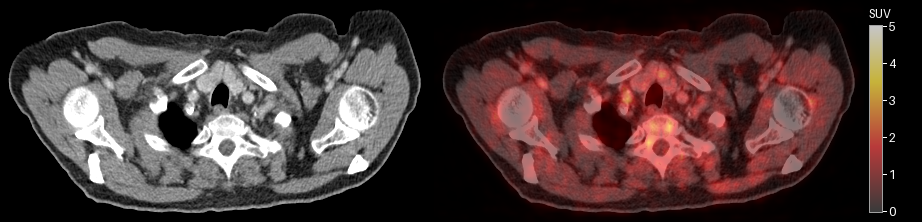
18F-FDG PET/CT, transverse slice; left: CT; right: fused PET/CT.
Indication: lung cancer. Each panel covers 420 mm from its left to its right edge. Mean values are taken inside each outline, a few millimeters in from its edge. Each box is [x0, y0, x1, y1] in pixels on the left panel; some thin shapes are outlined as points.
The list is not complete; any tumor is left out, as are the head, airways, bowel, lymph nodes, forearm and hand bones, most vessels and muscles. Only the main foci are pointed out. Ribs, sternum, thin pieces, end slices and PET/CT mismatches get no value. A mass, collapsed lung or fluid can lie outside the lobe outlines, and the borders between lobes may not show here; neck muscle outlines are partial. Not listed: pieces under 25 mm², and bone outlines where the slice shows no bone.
Lower neck and top of the chest.
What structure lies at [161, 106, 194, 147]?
Right upper lobe.
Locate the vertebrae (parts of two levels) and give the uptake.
At [209, 115, 243, 133] and outline 214,135 225,137 217,145 223,157 229,157 237,147 232,137 259,146 266,154 263,157 240,154 227,174 213,157 192,153 208,145; SUVmean 1.8.
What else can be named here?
Left thyroid lobe: [220, 66, 243, 95]; SUVmean 1.7
Right deep back muscles: [189, 158, 220, 185]; SUVmean 1.1
Right humerus: [63, 86, 100, 130]; SUVmean 0.7
Right clavicle: [171, 61, 205, 83]; SUVmean 1.1
Right scapula: outline 100,116 104,128 124,148 120,156 108,146 97,146 75,134 and [88, 152, 102, 182]; SUVmean 0.9
Right thyroid lobe: [197, 68, 219, 92]; SUVmean 1.5
Left ribs: [274, 114, 290, 125] and [246, 130, 279, 151]
Left humerus: [338, 86, 378, 132]; SUVmean 0.4
Right ribs: [150, 100, 165, 113] and [192, 127, 209, 143] and [146, 135, 166, 150]
Left clavicle: [246, 69, 277, 92]
Left scapula: [312, 118, 359, 152] and [348, 155, 368, 173]; SUVmean 0.8
Left deep back muscles: [235, 157, 260, 182]; SUVmean 1.3